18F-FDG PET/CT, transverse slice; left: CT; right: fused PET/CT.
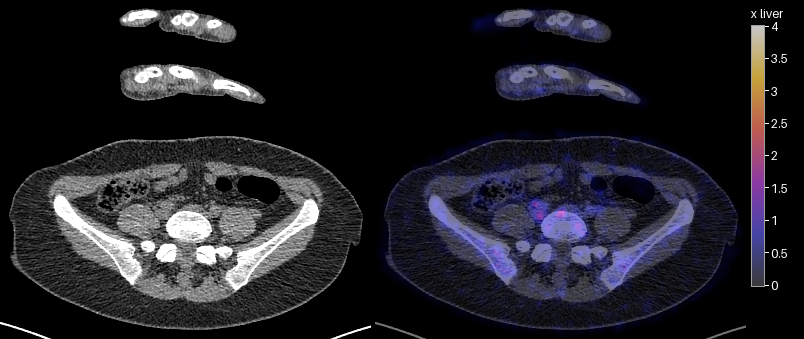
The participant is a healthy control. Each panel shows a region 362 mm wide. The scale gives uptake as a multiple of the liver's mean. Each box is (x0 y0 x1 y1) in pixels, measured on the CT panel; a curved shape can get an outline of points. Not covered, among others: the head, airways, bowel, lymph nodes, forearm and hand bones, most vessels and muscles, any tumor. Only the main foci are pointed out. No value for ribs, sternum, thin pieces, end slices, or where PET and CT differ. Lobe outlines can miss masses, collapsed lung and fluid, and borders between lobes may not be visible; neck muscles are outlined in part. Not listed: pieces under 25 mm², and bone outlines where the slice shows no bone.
Lower abdomen, at the iliac crests.
The left iliac artery is at (210 206 220 214). Right iliac artery at (159 198 174 208). Left iliac vein at (187 205 212 217). Right iliac vein: (156 208 171 219). The left deep back muscles are at (190 269 226 301), mean uptake 0.1 times the liver's. Right deep back muscles (141 263 180 298): mean uptake 0.1 times the liver's. The left gluteus medius is at outline 307,226 314,233 299,254 269,273 253,274 275,249, mean uptake 0.2 times the liver's. Right gluteus medius, outline 58,222 68,223 89,238 109,255 114,267 104,267 82,256 62,236, mean uptake 0.2 times the liver's. Left psoas, (218 208 254 236), mean uptake 0.2 times the liver's. The left iliacus is at outline 293,209 297,209 297,213 288,224 267,237 265,241 247,245 252,238. The right psoas is at (118 205 157 234), mean uptake 0.2 times the liver's. The right iliacus is at (81 214 118 236). Left ilium, outline 307,198 312,198 319,209 315,222 296,231 270,251 252,269 248,281 233,291 226,274 238,264 239,252 262,245 279,234 298,216, mean uptake 0.6 times the liver's. The right ilium is at outline 58,194 66,198 84,222 132,246 131,256 142,269 134,284 124,278 115,260 103,248 56,213 53,200, mean uptake 0.7 times the liver's. The sacrum is at (196 245 231 259) and (158 243 175 256) and (141 240 155 251). Vertebra, (166 211 211 236) and (163 254 175 261) and (196 255 209 262), mean uptake 0.9 times the liver's.